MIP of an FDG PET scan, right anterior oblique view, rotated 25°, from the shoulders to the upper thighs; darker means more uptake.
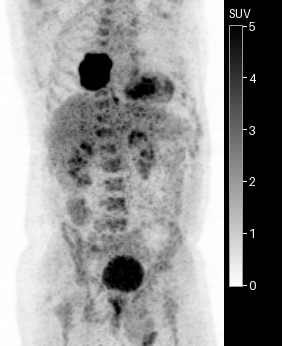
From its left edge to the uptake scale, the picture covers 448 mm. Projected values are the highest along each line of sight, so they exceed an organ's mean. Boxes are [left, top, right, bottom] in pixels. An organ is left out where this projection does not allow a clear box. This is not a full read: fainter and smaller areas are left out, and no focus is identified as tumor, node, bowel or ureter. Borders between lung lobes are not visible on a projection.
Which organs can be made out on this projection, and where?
Heart [98, 53, 178, 106]: peak over SUV 5, where the scale ends. Liver, [47, 86, 158, 193], projected value about SUV 2.6. Left kidney [119, 119, 163, 181]: peak over SUV 5, where the scale ends. Right kidney, [60, 129, 106, 193], peak over SUV 5, where the scale ends. The urinary bladder is at [99, 254, 146, 297], peak over SUV 5, where the scale ends.
An area of increased uptake lies in the chest, right of the midline, covering [76, 51, 113, 91]; peak over SUV 5, where the scale ends. There is a focus of increased uptake in the lower chest or upper abdomen, near the midline (peak over SUV 5, where the scale ends), at [112, 96, 119, 105].
Further areas of uptake project over the abdomen or pelvis at [111, 299, 122, 315]; peak over SUV 5, where the scale ends.